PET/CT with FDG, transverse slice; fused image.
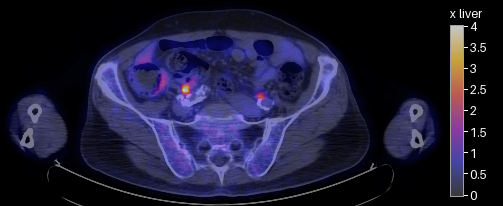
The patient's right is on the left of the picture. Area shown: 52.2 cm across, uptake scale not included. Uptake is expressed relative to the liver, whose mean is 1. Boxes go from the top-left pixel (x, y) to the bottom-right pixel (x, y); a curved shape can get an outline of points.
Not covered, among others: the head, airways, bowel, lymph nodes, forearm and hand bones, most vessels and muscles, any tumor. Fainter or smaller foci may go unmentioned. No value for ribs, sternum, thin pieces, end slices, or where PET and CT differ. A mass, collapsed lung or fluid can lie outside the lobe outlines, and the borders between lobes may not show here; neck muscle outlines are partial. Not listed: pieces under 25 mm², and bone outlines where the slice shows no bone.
The slice passes through the pelvis.
Structures:
Left iliac artery: (258, 99) to (272, 109)
Right iliac artery: (178, 87) to (207, 104)
Left iliac vein: (228, 95) to (261, 116); about 0.8 x liver
Right iliac vein: (173, 103) to (188, 115)
Left paraspinal muscles: (227, 169) to (246, 183); about 0.4 x liver
Right paraspinal muscles: (193, 169) to (216, 183); about 0.4 x liver
Left gluteus maximus: (269, 142) to (320, 178); about 0.2 x liver
Right gluteus maximus: outline (127, 146) (152, 157) (172, 179) (160, 179) (137, 165) (125, 153); about 0.3 x liver
Left gluteus medius: outline (338, 84) (344, 88) (345, 104) (334, 123) (290, 150) (281, 152) (289, 129) (324, 105); about 0.3 x liver
Right gluteus medius: outline (98, 96) (111, 102) (146, 129) (153, 136) (157, 151) (150, 152) (112, 129) (97, 106); about 0.4 x liver
Left iliopsoas muscle: outline (315, 71) (317, 74) (315, 89) (306, 103) (295, 110) (287, 111) (275, 101) (276, 97) (287, 105) (294, 102) (310, 85)
Right iliopsoas muscle: outline (168, 88) (170, 97) (162, 112) (157, 116) (146, 114) (138, 109) (126, 95) (126, 91) (140, 104) (160, 103) (165, 99); about 0.5 x liver
Left iliac bone: outline (320, 56) (327, 56) (337, 64) (336, 73) (326, 94) (286, 127) (275, 158) (267, 171) (260, 176) (249, 175) (249, 159) (262, 142) (268, 121) (292, 115) (314, 94) (320, 73); about 0.7 x liver
Right iliac bone: outline (109, 62) (116, 64) (120, 87) (135, 108) (148, 117) (170, 122) (172, 133) (189, 163) (189, 176) (181, 178) (173, 173) (153, 129) (138, 114) (103, 94) (96, 74) (101, 65); about 0.9 x liver
Sacrum: (171, 114) to (267, 181); about 0.7 x liver
There is also increased uptake at (181, 84) to (189, 94) (peak above the display maximum of 4 x liver), outside the named organs.